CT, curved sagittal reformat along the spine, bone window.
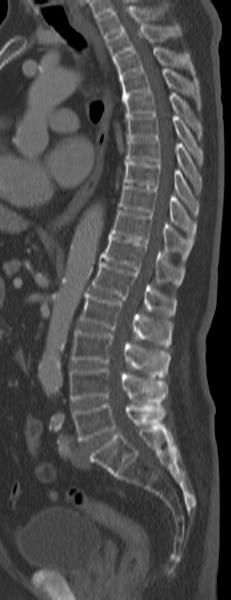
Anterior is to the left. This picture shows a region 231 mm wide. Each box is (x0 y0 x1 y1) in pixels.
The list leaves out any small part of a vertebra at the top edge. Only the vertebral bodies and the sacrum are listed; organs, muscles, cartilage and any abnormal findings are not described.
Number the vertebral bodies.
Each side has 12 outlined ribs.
Levels are numbered from the top of the neck down, with 7 cervical, then 12 thoracic (whether or not they carry ribs), then lumbar. Counted this way, this spine has four lumbar vertebrae, the last being L4. Such a spine can be numbered in other ways too.
The vertebral bodies shown are:
- C7: (91 0 111 14) (cut by the top edge)
- T1: (98 15 121 35)
- T2: (107 34 131 55)
- T3: (116 54 141 74)
- T4: (123 74 148 95)
- T5: (124 93 154 113)
- T6: (129 117 157 137)
- T7: (129 141 161 161)
- T8: (126 163 160 185)
- T9: (121 187 156 212)
- T10: (113 213 151 239)
- T11: (105 237 145 267)
- T12: (94 264 134 296)
- L1: (82 297 121 326)
- L2: (73 331 112 361)
- L3: (70 369 108 398)
- L4: (73 405 114 440)
- Sacrum and coccyx: (90 426 195 575)